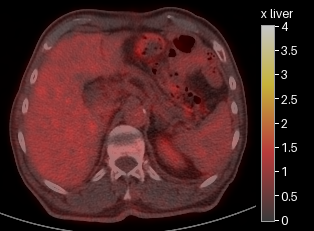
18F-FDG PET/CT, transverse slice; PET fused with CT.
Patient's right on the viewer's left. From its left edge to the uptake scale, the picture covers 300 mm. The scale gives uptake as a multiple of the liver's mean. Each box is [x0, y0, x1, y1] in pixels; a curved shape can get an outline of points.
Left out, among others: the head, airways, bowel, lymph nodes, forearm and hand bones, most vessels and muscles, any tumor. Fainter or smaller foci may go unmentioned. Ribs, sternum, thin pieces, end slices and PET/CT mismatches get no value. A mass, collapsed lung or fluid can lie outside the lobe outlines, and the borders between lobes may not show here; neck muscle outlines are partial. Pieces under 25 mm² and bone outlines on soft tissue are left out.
Abdomen.
Left adrenal gland at [155, 115, 164, 126]. The right adrenal gland is at [102, 116, 108, 132]. Left kidney: [161, 144, 182, 166]. Liver, [24, 33, 129, 184], mean uptake on this slice 1.0 times the whole liver's mean. Pancreas, outline 124,66 135,66 149,76 165,98 181,109 183,115 173,116 173,121 165,120 156,110 150,86 136,76 129,76 123,70, mean uptake 0.6 times the liver's. The spleen is at [175, 102, 231, 171], mean uptake 0.8 times the liver's. Aorta [124, 102, 147, 125]: mean uptake 0.8 times the liver's. The inferior vena cava is at [101, 102, 115, 115]. Portal and splenic vein: [87, 90, 101, 101] and [144, 85, 151, 96]. The left deep back muscles are at [133, 182, 188, 206], mean uptake 0.3 times the liver's. The right deep back muscles are at [72, 181, 122, 208], mean uptake 0.3 times the liver's. Vertebrae (parts of three levels) at [110, 126, 137, 135] and [108, 139, 144, 181] and [124, 191, 129, 199]. The right ribs are at [44, 44, 49, 49] and [30, 70, 36, 83] and [22, 99, 27, 113] and [18, 132, 25, 151] and [92, 170, 104, 180] and [45, 181, 66, 193]. Left ribs: [214, 42, 225, 61] and [229, 78, 235, 89] and [232, 103, 236, 113] and [232, 131, 238, 148] and [147, 168, 160, 179] and [200, 176, 216, 187].